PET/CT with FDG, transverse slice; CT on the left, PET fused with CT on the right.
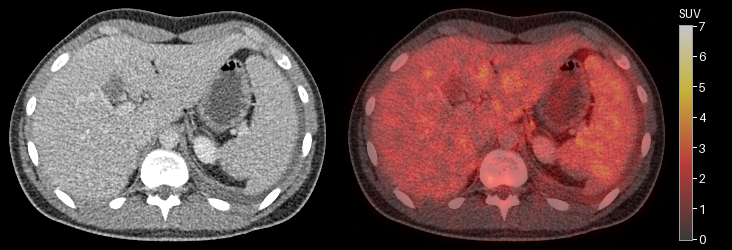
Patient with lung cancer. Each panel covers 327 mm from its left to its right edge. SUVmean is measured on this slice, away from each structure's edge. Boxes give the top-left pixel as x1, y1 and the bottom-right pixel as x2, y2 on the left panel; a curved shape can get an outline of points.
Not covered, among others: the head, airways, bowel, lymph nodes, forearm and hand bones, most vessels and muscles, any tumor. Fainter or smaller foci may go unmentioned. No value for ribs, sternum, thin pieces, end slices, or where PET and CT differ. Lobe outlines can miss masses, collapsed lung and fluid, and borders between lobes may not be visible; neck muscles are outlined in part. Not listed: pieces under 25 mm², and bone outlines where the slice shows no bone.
Abdomen.
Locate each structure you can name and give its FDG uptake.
Outlined structures:
Left adrenal gland: x1=187 y1=122 x2=192 y2=141
Gallbladder: x1=108 y1=77 x2=121 y2=90
Left kidney: x1=193 y1=136 x2=219 y2=164; SUVmean 2.0
Liver: x1=33 y1=34 x2=249 y2=200; SUVmean 2.0
Spleen: x1=220 y1=54 x2=298 y2=193; SUVmean 2.5
Stomach: x1=199 y1=59 x2=252 y2=130; SUVmean 1.5
Aorta: x1=159 y1=128 x2=179 y2=147; SUVmean 1.6
Inferior vena cava: x1=131 y1=125 x2=152 y2=146; SUVmean 1.8
Portal and splenic vein: x1=113 y1=102 x2=135 y2=115
Left deep back muscles: x1=170 y1=199 x2=232 y2=229; SUVmean 0.8
Right deep back muscles: x1=105 y1=202 x2=161 y2=226; SUVmean 0.6
Vertebra: x1=140 y1=157 x2=187 y2=186 and x1=148 y1=196 x2=178 y2=218
Right ribs: x1=53 y1=54 x2=69 y2=70 and x1=27 y1=97 x2=35 y2=113 and x1=28 y1=142 x2=36 y2=163 and x1=56 y1=190 x2=73 y2=206 and x1=110 y1=198 x2=124 y2=207
Left ribs: x1=279 y1=57 x2=289 y2=67 and x1=299 y1=87 x2=306 y2=101 and x1=304 y1=133 x2=310 y2=153 and x1=261 y1=188 x2=280 y2=207 and x1=211 y1=199 x2=229 y2=209